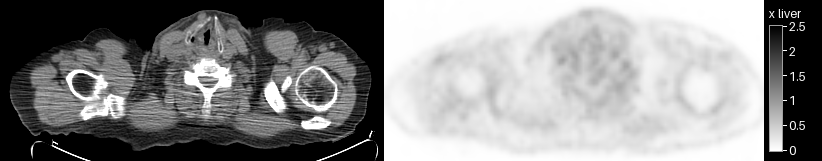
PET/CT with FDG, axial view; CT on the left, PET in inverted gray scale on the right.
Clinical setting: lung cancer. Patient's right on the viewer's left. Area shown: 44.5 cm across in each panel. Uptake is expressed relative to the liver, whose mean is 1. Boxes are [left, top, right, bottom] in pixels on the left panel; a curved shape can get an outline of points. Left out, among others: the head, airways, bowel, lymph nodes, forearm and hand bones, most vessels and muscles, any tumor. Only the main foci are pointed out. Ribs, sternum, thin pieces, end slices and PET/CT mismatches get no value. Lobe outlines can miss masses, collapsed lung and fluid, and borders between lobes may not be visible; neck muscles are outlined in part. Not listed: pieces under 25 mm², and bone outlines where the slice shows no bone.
Lower neck.
The left deep back muscles (part) are at [213, 92, 234, 116], mean uptake 0.6 times the liver's. The right deep back muscles (part) are at [175, 90, 199, 112], mean uptake 0.4 times the liver's. Left clavicle, [266, 82, 286, 111], mean uptake 0.3 times the liver's. Right clavicle: [109, 95, 122, 116]. Left humerus [295, 67, 336, 110]: mean uptake 0.1 times the liver's. The right humerus is at [67, 69, 106, 103], mean uptake 0.2 times the liver's. Left scapula at [303, 115, 329, 128] and [282, 77, 290, 89]. The right scapula is at [81, 94, 109, 119], mean uptake 0.3 times the liver's. The cervical vertebrae (parts of two levels) are at outline 203,60 213,61 233,75 228,86 217,87 211,93 208,103 205,103 204,94 199,87 185,81 198,82 207,94 211,92 210,89 220,81 218,77 185,74 186,71 193,73 194,66 and [185, 76, 197, 81] and [205, 88, 210, 93], mean uptake 0.7 times the liver's.